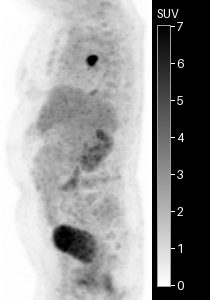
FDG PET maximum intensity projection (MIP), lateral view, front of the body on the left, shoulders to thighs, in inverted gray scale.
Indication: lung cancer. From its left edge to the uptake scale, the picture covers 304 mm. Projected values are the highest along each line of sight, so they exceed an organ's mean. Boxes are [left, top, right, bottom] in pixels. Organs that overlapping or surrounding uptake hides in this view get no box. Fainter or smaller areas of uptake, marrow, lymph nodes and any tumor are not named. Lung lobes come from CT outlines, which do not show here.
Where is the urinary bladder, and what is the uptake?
At [51, 224, 99, 269]; peak above SUV 7, the top of the scale.
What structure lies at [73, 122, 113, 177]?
Kidney region, peak SUV 5.4 in this picture.
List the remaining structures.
Liver: [33, 84, 118, 165]; projected value about SUV 3.0
A focus of increased uptake lies at the level of the chest, at [84, 54, 99, 69]; peak above SUV 7, the top of the scale. A focus of increased uptake lies at the level of the region below the hip bones, at [77, 274, 94, 285]; peak SUV 5.1 in this picture. A focus of increased uptake lies at the level of the region below the hip bones, at [104, 278, 111, 291]; peak SUV 4.6 in this picture.
Further increased uptake at [67, 178, 75, 186] (peak SUV 4.8 in this picture) lies outside the named organs, though on this projection it may overlap them.